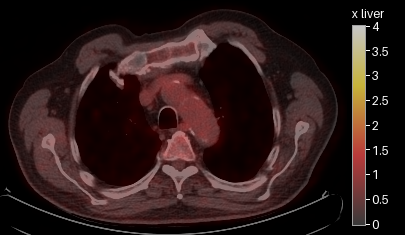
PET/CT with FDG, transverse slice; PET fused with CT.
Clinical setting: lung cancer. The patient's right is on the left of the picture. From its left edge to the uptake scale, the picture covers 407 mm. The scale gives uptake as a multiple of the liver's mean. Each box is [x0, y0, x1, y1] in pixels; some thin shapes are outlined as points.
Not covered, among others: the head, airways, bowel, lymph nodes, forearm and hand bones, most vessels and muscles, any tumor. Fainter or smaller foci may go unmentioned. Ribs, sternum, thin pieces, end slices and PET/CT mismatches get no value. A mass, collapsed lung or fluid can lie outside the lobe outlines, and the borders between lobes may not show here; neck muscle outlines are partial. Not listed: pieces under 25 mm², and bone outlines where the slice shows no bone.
The slice passes through the chest.
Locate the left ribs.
At [234, 41, 261, 74] and [273, 110, 279, 133] and [267, 147, 278, 168] and [206, 172, 264, 191].
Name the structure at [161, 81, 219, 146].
Aorta, mean uptake 0.7 times the liver's.
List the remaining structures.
Sternum: [143, 36, 199, 70]
Vertebrae (parts of two levels): [164, 132, 194, 160] and [164, 165, 172, 168] and outline 163,167 179,172 194,167 197,171 187,176 181,182 178,190 173,179 162,170; mean uptake 0.7 times the liver's
Left lower lobe: [204, 150, 262, 181]; mean uptake 0.2 times the liver's
Right scapula: outline 48,134 54,137 54,151 63,171 92,197 105,200 105,202 93,203 83,190 62,173 54,154 42,146 42,140
Left upper lobe: [200, 45, 272, 162]; mean uptake 0.2 times the liver's
Left scapula: outline 300,121 307,123 308,127 297,139 294,156 285,169 271,182 268,189 269,194 265,198 260,198 267,190 270,179 286,165 293,155 295,127
Right upper lobe: [76, 66, 159, 179]; mean uptake 0.2 times the liver's
Right lower lobe: outline 151,161 134,182 127,185 114,185 105,181 139,169
Left deep back muscles: [183, 177, 212, 197]; mean uptake 0.3 times the liver's
Right deep back muscles: [148, 176, 174, 197]; mean uptake 0.4 times the liver's
Right ribs: [80, 67, 97, 95] and [71, 140, 78, 162] and outline 159,162 159,166 145,188 121,197 108,196 111,189 130,186 143,178 and [81, 172, 93, 185]